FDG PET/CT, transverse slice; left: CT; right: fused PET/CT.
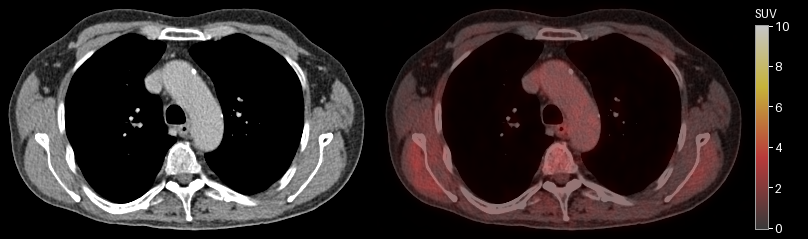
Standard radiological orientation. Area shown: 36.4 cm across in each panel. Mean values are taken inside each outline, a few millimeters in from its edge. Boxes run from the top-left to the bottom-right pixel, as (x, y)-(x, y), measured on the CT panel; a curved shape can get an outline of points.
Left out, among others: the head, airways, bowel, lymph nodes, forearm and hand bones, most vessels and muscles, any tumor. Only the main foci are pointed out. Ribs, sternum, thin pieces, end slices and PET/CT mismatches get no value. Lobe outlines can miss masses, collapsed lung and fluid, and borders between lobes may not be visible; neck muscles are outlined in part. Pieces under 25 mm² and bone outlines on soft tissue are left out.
The slice passes through the chest.
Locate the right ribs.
At (73, 53)-(92, 72) and (59, 105)-(64, 132) and (67, 146)-(74, 172) and outline (163, 181) (164, 186) (146, 206) (118, 213) (108, 212) (96, 204) (84, 188) (105, 202) (123, 205) (140, 198).
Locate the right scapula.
Outline (38, 133) (43, 133) (48, 138) (49, 158) (53, 170) (61, 182) (79, 197) (79, 200) (75, 200) (69, 194) (51, 171) (48, 165) (47, 152) (35, 138).
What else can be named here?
Left lower lobe: (205, 154)-(274, 193); SUVmean 0.3
Left upper lobe: (192, 36)-(303, 179); SUVmean 0.3
Right upper lobe: (65, 34)-(174, 202); SUVmean 0.3
Left scapula: outline (327, 133) (330, 133) (332, 138) (322, 149) (322, 158) (317, 170) (306, 185) (291, 200) (288, 200) (315, 169) (320, 156) (319, 137)
Sternum: (160, 28)-(204, 39)
Left ribs: (287, 59)-(304, 87) and (301, 125)-(308, 150) and (279, 168)-(294, 188) and outline (200, 171) (209, 180) (251, 200) (251, 204) (235, 199) (225, 199) (220, 191) (202, 179)
Aorta: (164, 60)-(223, 150); SUVmean 1.5
Left deep back muscles: (193, 196)-(226, 215); SUVmean 1.0
Vertebrae (parts of two levels): (165, 143)-(200, 173) and outline (199, 180) (203, 182) (203, 185) (192, 193) (189, 200) (191, 219) (187, 219) (181, 197) (167, 188) (167, 183) (186, 188) (195, 185) and (168, 182)-(177, 185) and (208, 191)-(223, 199); SUVmean 2.0
Right deep back muscles: (153, 196)-(181, 216); SUVmean 1.4